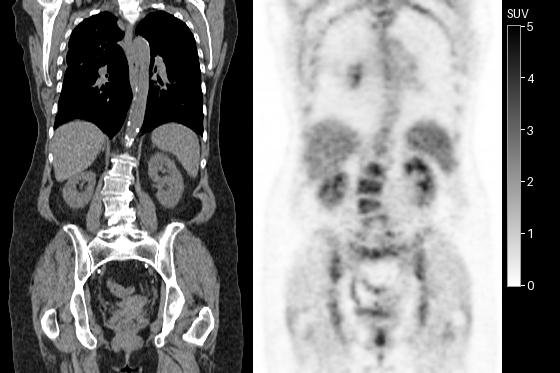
PET/CT with FDG, coronal reformat; CT on the left, PET in inverted gray scale on the right.
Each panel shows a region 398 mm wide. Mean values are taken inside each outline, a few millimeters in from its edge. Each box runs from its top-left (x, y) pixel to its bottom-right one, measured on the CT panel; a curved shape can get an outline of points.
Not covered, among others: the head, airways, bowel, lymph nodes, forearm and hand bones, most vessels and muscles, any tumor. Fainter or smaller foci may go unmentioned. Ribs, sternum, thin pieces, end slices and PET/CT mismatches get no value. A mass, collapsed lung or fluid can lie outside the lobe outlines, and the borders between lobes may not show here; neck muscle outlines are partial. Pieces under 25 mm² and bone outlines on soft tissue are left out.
The plane lies in the middle of the trunk.
Right adrenal gland at (101, 142) to (105, 151). Left kidney, (148, 152) to (183, 207), SUVmean 2.7, above the liver. The right kidney is at (62, 171) to (94, 207), SUVmean 2.6, above the liver. Liver, (52, 122) to (104, 181), SUVmean 2.1. Left lower lobe, (142, 52) to (202, 134), SUVmean 0.5, well below the liver. The right lower lobe is at (54, 52) to (131, 138), SUVmean 0.6, well below the liver. Right middle lobe: (64, 71) to (80, 76). Left upper lobe, (135, 11) to (197, 59), SUVmean 0.5, well below the liver. Right upper lobe (67, 11) to (122, 70): SUVmean 0.6, well below the liver. Spleen (151, 124) to (199, 177): SUVmean 2.5, above the liver. Aorta (124, 37) to (149, 143): SUVmean 1.6, below the liver. The pulmonary artery is at (154, 56) to (165, 74). Right gluteus maximus: (34, 281) to (38, 295). Left gluteus medius (175, 231) to (214, 305): SUVmean 0.9. Right gluteus medius, (36, 231) to (69, 310), SUVmean 0.7. The left gluteus minimus is at outline (178, 276) (192, 294) (195, 300) (194, 305) (189, 303) (187, 296) (182, 291). The right gluteus minimus is at (69, 274) to (72, 284). Left psoas, (134, 180) to (155, 230), SUVmean 0.9. The right psoas is at (86, 180) to (101, 231), SUVmean 0.9. The left ilium, acetabulum and ischium are at (154, 221) to (184, 346), SUVmean 2.1. Right hip bone, outline (68, 223) (77, 229) (81, 239) (84, 240) (89, 259) (90, 273) (81, 288) (88, 329) (95, 339) (94, 348) (87, 348) (76, 336) (76, 324) (74, 323) (76, 321) (70, 310) (70, 300) (74, 290) (74, 246) (70, 236) (62, 228) (63, 225), SUVmean 2.1. Sacrum, (87, 236) to (157, 271), SUVmean 2.3. Left femur (183, 307) to (213, 346): SUVmean 1.0. Right femur (41, 309) to (58, 338): SUVmean 0.7. Right humerus at (37, 0) to (55, 6). Left scapula, outline (187, 0) (203, 0) (203, 14) (210, 37) (210, 68) (208, 66) (210, 56) (206, 24) (197, 7), SUVmean 1.8. Right scapula, outline (56, 0) (62, 1) (51, 24) (47, 58) (47, 74) (50, 81) (48, 85) (43, 72) (43, 7) (51, 6) and (64, 0) to (72, 3), SUVmean 1.4. The vertebrae (parts of 9 levels) are at (118, 0) to (138, 8) and (123, 7) to (138, 18) and (128, 17) to (134, 21) and (121, 154) to (131, 158) and (109, 159) to (134, 177) and (101, 176) to (131, 194) and (103, 195) to (131, 215) and (107, 210) to (134, 228) and (99, 229) to (145, 241), SUVmean 3.1. Right ribs at (90, 11) to (98, 14) and (74, 19) to (81, 23) and (65, 30) to (70, 38) and (60, 43) to (64, 51) and (57, 56) to (61, 65) and (57, 71) to (61, 80) and (57, 82) to (61, 93) and (52, 103) to (56, 113) and (48, 127) to (52, 138) and (49, 154) to (51, 160). The left ribs are at (153, 4) to (163, 8) and (175, 13) to (181, 20) and (187, 22) to (192, 29) and (194, 34) to (199, 42) and (198, 49) to (202, 57) and (200, 64) to (203, 72) and (201, 82) to (204, 93) and (203, 105) to (205, 115) and (203, 131) to (205, 141) and (201, 159) to (204, 166).
Increased uptake in or close to the left kidney lies at (155, 165) to (157, 170), (164, 163) to (171, 170) and (168, 184) to (173, 188); highest among them: peak SUV 4.6 in this picture. On PET there is increased uptake at (84, 178) to (87, 179), in or next to the right kidney (peak SUV 4.1 in this picture).
There is a focus of increased uptake in the chest, right of the midline (peak SUV 3.5 in this picture), at (101, 75) to (105, 81).
There is increased uptake outside the named organs at (126, 337) to (129, 342) (peak SUV 4.2 in this picture).